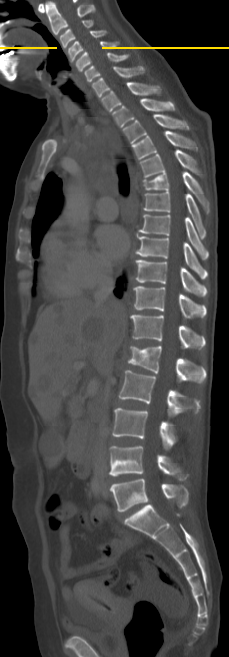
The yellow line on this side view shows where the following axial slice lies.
The line runs through the body of C4.
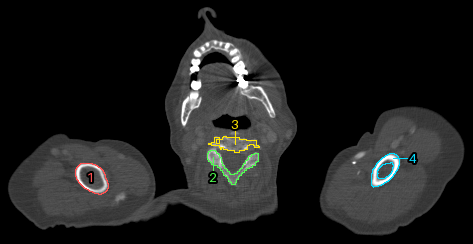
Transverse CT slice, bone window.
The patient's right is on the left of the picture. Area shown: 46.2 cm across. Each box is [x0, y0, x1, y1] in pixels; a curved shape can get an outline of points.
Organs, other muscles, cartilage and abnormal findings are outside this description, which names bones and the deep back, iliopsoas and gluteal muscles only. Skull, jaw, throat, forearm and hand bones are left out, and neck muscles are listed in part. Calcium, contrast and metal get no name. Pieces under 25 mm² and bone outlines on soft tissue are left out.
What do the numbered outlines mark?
1: right humerus
2: C5 vertebra
3: C4 vertebra
4: left humerus
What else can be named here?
Right scapula: [115, 193, 125, 203]
Left deep back muscles (part): [241, 180, 251, 190]